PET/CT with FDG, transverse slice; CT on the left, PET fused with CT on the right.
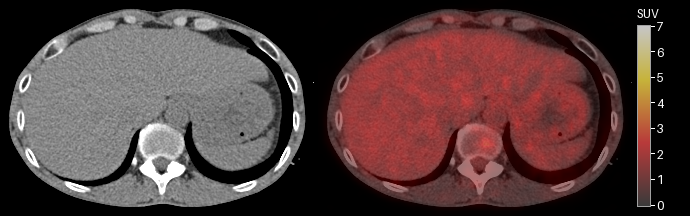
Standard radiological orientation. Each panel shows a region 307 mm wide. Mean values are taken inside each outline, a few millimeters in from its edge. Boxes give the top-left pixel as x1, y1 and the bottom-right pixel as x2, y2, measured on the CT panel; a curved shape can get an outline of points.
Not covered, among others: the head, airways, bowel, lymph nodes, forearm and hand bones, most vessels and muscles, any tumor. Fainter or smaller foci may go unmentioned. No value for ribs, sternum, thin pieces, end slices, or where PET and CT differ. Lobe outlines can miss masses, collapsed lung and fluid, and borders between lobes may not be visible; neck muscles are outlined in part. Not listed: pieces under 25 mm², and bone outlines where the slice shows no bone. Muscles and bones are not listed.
Lower chest and upper abdomen.
The liver is at x1=26 y1=27 x2=259 y2=178, SUVmean 1.8. Left lower lobe: outline 252,47 259,48 279,67 288,85 293,108 290,135 276,163 259,177 239,183 215,180 198,169 187,151 189,125 191,140 200,157 210,165 230,172 265,161 275,151 280,138 283,117 280,85 271,68 249,52. Right lower lobe at outline 135,133 137,133 137,140 133,157 119,177 106,183 83,183 105,178 117,170 129,152 130,142. The left upper lobe is at x1=230 y1=30 x2=256 y2=47. Spleen, x1=197 y1=136 x2=270 y2=167, SUVmean 1.5. The stomach is at x1=187 y1=81 x2=273 y2=144, SUVmean 1.6. Aorta: x1=166 y1=107 x2=188 y2=126.